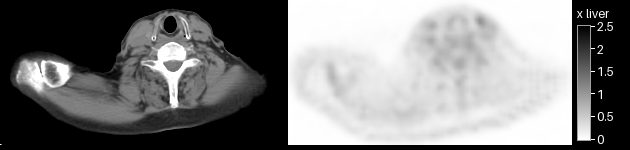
18F-FDG PET/CT, transverse slice; CT on the left, PET in inverted gray scale on the right.
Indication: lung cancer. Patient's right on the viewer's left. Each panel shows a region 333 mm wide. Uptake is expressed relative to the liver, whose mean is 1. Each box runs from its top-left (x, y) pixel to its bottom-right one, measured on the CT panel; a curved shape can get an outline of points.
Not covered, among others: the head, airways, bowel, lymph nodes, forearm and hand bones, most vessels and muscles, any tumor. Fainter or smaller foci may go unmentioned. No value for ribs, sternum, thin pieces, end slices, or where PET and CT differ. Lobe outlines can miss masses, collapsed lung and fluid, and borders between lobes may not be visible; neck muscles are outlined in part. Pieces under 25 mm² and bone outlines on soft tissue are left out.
Lower neck.
Right thyroid lobe at (147, 32) to (151, 37). Left deep back muscles (part) (181, 78) to (201, 101): mean uptake 0.4 times the liver's. The right deep back muscles (part) are at (143, 80) to (164, 104), mean uptake 0.4 times the liver's. Right clavicle at (41, 62) to (69, 85). Right scapula: (28, 64) to (43, 86). The cervical vertebrae (parts of two levels) are at (159, 42) to (185, 59) and outline (158, 53) (165, 57) (162, 64) (172, 73) (187, 60) (200, 61) (200, 64) (186, 66) (177, 78) (176, 106) (172, 106) (170, 102) (169, 84) (163, 74) (141, 63) (145, 60) (157, 61).